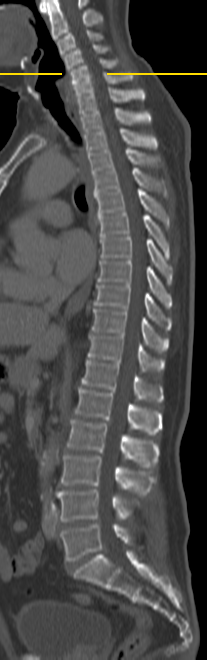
Sagittal CT along the spine; the yellow line, broken over the vertebra, marks the level of the next picture.
The slice is at C5.
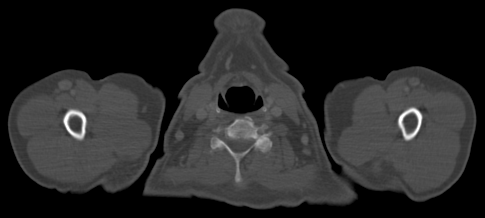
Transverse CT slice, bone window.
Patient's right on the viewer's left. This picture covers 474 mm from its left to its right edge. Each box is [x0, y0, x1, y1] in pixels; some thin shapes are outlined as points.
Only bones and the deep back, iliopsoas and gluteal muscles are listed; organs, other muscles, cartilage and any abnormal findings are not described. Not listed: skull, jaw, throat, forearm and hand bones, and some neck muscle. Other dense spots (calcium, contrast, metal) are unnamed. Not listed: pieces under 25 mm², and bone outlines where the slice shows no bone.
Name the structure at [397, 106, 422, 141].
Left humerus.
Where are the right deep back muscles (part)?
At [205, 154, 231, 176].
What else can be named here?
Part of C6: outline 213,136 224,142 233,153 243,153 249,148 238,159 240,180 236,181 235,178 235,157 228,152 226,147 212,147 210,141 and [255, 137, 264, 146]
Left deep back muscles (part): [247, 153, 274, 178]
C5 vertebra: [225, 118, 271, 152] and [213, 127, 221, 132]
Right humerus: [63, 108, 86, 140]